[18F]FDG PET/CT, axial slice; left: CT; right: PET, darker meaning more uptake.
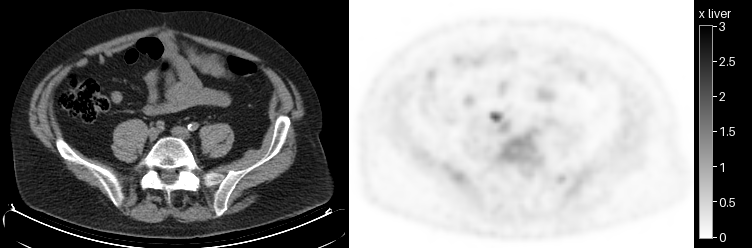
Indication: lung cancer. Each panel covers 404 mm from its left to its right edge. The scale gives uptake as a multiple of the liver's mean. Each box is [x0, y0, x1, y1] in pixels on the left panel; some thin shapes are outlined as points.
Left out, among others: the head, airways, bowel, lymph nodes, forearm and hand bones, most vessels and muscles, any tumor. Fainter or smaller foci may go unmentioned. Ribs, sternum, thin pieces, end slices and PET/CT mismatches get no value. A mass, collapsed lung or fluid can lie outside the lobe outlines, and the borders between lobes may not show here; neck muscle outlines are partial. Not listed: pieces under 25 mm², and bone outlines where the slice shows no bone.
The slice passes through the pelvis.
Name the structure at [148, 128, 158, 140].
Right iliac vein.
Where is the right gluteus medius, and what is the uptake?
Outline 65,161 87,169 100,182 103,191 71,173 65,168; about 0.3 x liver.
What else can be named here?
Right psoas muscle: [113, 120, 146, 159]; about 0.3 x liver
Sacrum: [204, 173, 218, 185] and [192, 177, 197, 182]
Left psoas muscle: [199, 124, 231, 155]; about 0.3 x liver
Right iliac artery: [156, 121, 163, 128]
Left gluteus maximus: [236, 197, 253, 209]
Right paraspinal muscles: [125, 186, 165, 220]; about 0.3 x liver
Left iliac bone: outline 280,116 285,116 289,121 281,147 275,155 237,181 228,196 225,210 217,215 214,202 221,183 231,171 246,169 267,153; about 0.5 x liver
Right iliac bone: outline 58,139 81,159 114,176 122,195 118,205 90,170 60,153 56,143; about 0.6 x liver
Left paraspinal muscles: [175, 194, 211, 220]; about 0.2 x liver
Left gluteus medius: outline 290,135 294,143 294,155 289,166 273,179 232,200 232,194 240,182 274,159; about 0.2 x liver
Vertebra: [139, 137, 197, 168] and [145, 176, 194, 192]; about 0.9 x liver
Left iliac artery: [188, 122, 198, 131]
Left iliacus muscle: outline 271,124 272,139 266,153 244,167 228,168 231,163 260,144; about 0.3 x liver
Left iliac vein: [172, 126, 189, 139]